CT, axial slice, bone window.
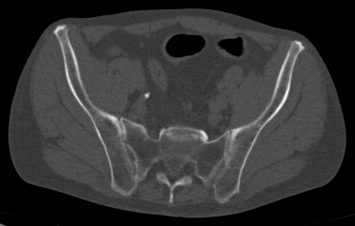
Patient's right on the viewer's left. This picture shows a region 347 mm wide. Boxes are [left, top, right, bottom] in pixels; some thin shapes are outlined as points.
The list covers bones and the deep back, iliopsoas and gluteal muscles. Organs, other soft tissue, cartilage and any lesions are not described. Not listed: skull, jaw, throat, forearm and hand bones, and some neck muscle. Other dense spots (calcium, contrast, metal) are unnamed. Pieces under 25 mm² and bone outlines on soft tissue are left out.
The slice passes through the pelvis.
Anatomy:
Left iliac bone: outline 293,40 301,42 303,49 295,59 283,106 258,133 241,170 237,192 221,203 215,198 213,185 225,166 230,139 228,131 254,119 264,107 272,95 276,77
Right iliac bone: outline 58,25 66,25 87,93 102,110 119,119 121,117 129,169 137,180 129,195 122,195 111,187 110,165 104,147 93,122 68,86 61,45 53,32
Sacrum: [121, 119, 229, 186] and [156, 173, 190, 198]
Left paraspinal muscles: [178, 187, 207, 203]
Right paraspinal muscles: [139, 179, 164, 201]
Left gluteus maximus: [244, 157, 303, 195]
Right gluteus maximus: outline 45,145 58,148 95,171 106,182 109,192 99,192 48,166 41,152
Left gluteus medius: outline 312,70 320,76 323,94 323,116 317,135 304,146 247,172 245,167 253,151 298,110 305,80
Right gluteus medius: outline 41,54 46,54 49,59 53,92 61,109 100,147 100,155 93,161 45,133 39,124 34,110 33,77 34,65
Left gluteus minimus: outline 301,54 309,59 311,69 303,80 294,109 274,129 265,133 265,125 284,106 292,86 293,68
Right gluteus minimus: outline 51,43 57,45 67,89 86,116 87,124 74,118 59,96 50,69
Left iliopsoas muscle: [222, 45, 287, 122]
Right iliopsoas muscle: [74, 40, 135, 110]